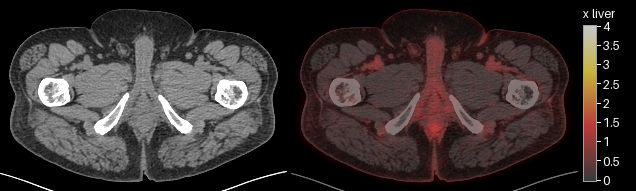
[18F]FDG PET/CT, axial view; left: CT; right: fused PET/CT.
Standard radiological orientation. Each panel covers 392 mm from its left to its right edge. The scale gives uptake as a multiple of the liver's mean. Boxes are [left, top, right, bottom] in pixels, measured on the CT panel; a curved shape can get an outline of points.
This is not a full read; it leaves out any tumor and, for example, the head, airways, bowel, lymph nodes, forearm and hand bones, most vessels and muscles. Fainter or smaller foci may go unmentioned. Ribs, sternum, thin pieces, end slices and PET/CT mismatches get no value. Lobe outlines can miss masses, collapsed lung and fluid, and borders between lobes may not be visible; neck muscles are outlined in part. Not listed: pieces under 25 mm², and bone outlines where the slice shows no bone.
Pelvis.
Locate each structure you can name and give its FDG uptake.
[{"structure": "left gluteus maximus", "location": "[160, 112, 257, 166]", "uptake": "mean uptake 0.2 times the liver's"}, {"structure": "right gluteus maximus", "location": "[31, 111, 125, 168]", "uptake": "mean uptake 0.2 times the liver's"}, {"structure": "left iliopsoas", "location": "[212, 74, 221, 82]"}, {"structure": "right iliopsoas", "location": "[66, 77, 71, 82]"}, {"structure": "left inferior pubic (ischiopubic) ramus and ischium", "location": "outline 159,94 178,116 190,124 191,127 187,133 182,133 170,122 158,99", "uptake": "mean uptake 0.2 times the liver's"}, {"structure": "right inferior pubic (ischiopubic) ramus and ischium", "location": "outline 126,93 128,93 128,98 116,123 104,134 98,133 95,130 97,122 107,116", "uptake": "mean uptake 0.2 times the liver's"}, {"structure": "left femur", "location": "[215, 79, 247, 108]", "uptake": "mean uptake 0.2 times the liver's"}, {"structure": "right femur", "location": "[38, 78, 70, 106]", "uptake": "mean uptake 0.2 times the liver's"}]